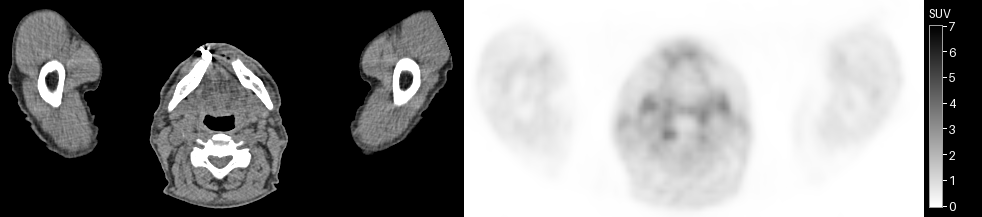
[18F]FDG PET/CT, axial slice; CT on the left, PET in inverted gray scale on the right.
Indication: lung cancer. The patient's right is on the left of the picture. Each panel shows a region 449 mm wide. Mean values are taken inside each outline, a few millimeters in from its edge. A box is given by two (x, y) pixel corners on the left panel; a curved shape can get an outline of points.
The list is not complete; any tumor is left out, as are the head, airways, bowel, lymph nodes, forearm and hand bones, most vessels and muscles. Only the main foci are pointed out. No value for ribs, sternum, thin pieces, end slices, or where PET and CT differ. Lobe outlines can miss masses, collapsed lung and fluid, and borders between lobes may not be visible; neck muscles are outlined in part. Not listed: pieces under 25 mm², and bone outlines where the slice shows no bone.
Level of the middle cervical spine.
The left humerus is at (393, 57)-(419, 105), SUVmean about 0.8. The right humerus is at (38, 60)-(64, 107), SUVmean about 0.7. Cervical vertebrae (parts of two levels), (212, 134)-(230, 140) and (191, 140)-(250, 177), SUVmean about 1.5.
There is a focus of increased uptake at the level of the middle of the neck, right of the midline, next to the spine (peak SUV 3.5 in this picture), at (198, 127)-(210, 139). A focus of increased uptake lies at the level of the middle of the neck, left of the midline, in front of the spine, at (252, 99)-(264, 112); peak SUV 3.3 in this picture. A focus of increased uptake lies at the level of the middle of the neck, left of the midline, in front of the spine, at (232, 106)-(245, 123); peak SUV 3.3 in this picture. There is a focus of increased uptake at the level of the middle of the neck, right of the midline, in front of the spine (peak SUV 3.2 in this picture), at (179, 99)-(192, 111). Focal uptake at the level of the middle of the neck, right of the midline, in front of the spine, at (200, 110)-(206, 121): peak SUV 2.9 in this picture.